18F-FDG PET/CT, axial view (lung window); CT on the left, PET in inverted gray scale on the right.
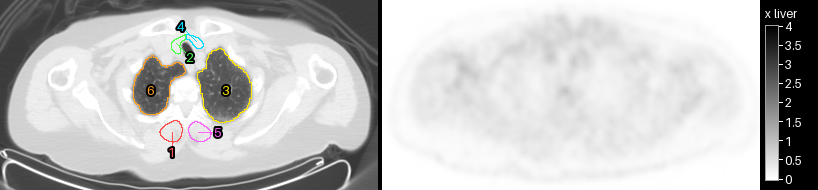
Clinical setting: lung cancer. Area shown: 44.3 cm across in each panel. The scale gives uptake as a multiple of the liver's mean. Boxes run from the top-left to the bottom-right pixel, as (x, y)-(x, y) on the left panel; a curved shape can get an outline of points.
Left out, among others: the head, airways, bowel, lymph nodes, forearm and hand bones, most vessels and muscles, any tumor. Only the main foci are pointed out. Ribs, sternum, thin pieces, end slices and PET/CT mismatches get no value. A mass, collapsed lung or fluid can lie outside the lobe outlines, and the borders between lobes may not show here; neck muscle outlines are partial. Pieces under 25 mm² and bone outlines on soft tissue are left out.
The slice passes through the thoracic inlet.
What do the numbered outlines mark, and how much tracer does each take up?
1: right deep back muscles, mean uptake 0.3 times the liver's
2: right thyroid lobe
3: left upper lobe, mean uptake 0.2 times the liver's
4: left thyroid lobe
5: left deep back muscles, mean uptake 0.4 times the liver's
6: right upper lobe, mean uptake 0.3 times the liver's
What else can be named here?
Left clavicle: (200, 20)-(232, 35); mean uptake 0.6 times the liver's
Right clavicle: (141, 19)-(175, 35); mean uptake 0.5 times the liver's
Left humerus: (308, 55)-(335, 87); mean uptake 0.2 times the liver's
Right humerus: (48, 59)-(76, 90); mean uptake 0.4 times the liver's
Left scapula: outline (299, 78) (304, 79) (308, 83) (308, 88) (299, 94) (296, 105) (291, 109) (288, 107) (285, 108) (270, 127) (260, 135) (247, 141) (238, 142) (236, 140) (238, 138) (248, 137) (264, 129) (275, 119) (290, 93) (297, 89)
Right scapula: outline (82, 82) (86, 82) (86, 87) (96, 100) (106, 123) (126, 140) (112, 132) (99, 113) (85, 106) (74, 94) (74, 89) and (131, 138)-(143, 147)
Vertebrae (parts of three levels): (178, 77)-(193, 83) and (174, 84)-(196, 100) and outline (176, 106) (185, 119) (196, 107) (196, 110) (209, 122) (206, 124) (198, 119) (192, 119) (184, 126) (180, 120) (174, 118) (164, 124) (161, 123) (174, 111); mean uptake 0.7 times the liver's
Right ribs: (131, 61)-(141, 73) and (124, 89)-(131, 101) and (137, 104)-(172, 122)
Left ribs: (229, 49)-(243, 65) and (252, 79)-(261, 91) and (243, 104)-(256, 119)